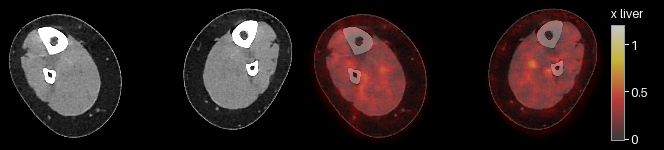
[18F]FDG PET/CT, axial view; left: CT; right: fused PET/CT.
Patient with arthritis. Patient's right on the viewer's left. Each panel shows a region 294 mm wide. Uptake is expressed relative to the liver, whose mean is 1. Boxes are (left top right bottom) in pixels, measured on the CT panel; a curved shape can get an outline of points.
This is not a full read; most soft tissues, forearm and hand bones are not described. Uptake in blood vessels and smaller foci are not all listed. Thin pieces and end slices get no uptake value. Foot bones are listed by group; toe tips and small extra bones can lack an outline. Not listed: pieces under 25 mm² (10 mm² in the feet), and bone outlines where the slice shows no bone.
The slice passes through the lower legs.
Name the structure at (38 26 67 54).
Right tibia, mean uptake 0.1 times the liver's.
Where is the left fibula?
At (246 61 259 75).
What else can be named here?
Left tibia: (232 20 257 48); mean uptake 0.1 times the liver's
Right fibula: (43 69 56 83)